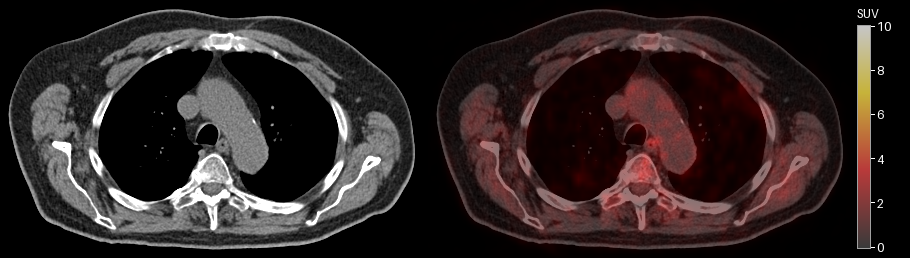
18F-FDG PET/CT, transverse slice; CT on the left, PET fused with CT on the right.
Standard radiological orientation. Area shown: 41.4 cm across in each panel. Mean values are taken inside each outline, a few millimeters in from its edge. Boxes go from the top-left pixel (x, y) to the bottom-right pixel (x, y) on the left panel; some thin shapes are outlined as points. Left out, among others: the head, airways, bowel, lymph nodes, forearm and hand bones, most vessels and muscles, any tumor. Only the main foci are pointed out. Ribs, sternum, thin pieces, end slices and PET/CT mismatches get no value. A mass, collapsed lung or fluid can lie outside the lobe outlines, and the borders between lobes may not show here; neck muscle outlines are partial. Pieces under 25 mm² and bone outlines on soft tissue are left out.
Thoracic level.
Structures:
Left lower lobe: (242, 167) to (324, 200); SUVmean about 0.6
Right lower lobe: (123, 187) to (142, 197)
Left upper lobe: (223, 54) to (336, 171); SUVmean about 0.7
Right upper lobe: (100, 50) to (208, 199); SUVmean about 0.5
Aorta: (199, 80) to (267, 173); SUVmean about 1.4
Left deep back muscles: (219, 204) to (250, 225); SUVmean about 1.4
Right deep back muscles: (174, 204) to (207, 225); SUVmean about 1.1
Left scapula: outline (369, 156) (379, 158) (379, 162) (366, 170) (352, 186) (346, 189) (336, 204) (324, 210) (314, 223) (309, 223) (319, 211) (330, 206) (337, 199) (343, 186) (352, 183) (358, 177) (365, 159)
Right scapula: outline (55, 141) (65, 142) (70, 145) (71, 175) (86, 193) (97, 211) (111, 221) (114, 226) (113, 228) (96, 221) (95, 210) (89, 199) (75, 186) (68, 174) (67, 155) (53, 146) (53, 142)
Sternum: (205, 34) to (237, 50)
Vertebrae (parts of two levels): (196, 154) to (230, 183) and outline (196, 189) (211, 198) (222, 190) (227, 190) (229, 197) (244, 201) (247, 208) (239, 210) (229, 203) (228, 197) (220, 197) (215, 202) (199, 199) (177, 210) (174, 203) and (206, 203) to (216, 230); SUVmean about 2.7
Right ribs: (146, 47) to (172, 63) and (92, 95) to (110, 125) and (89, 150) to (102, 176) and (165, 175) to (194, 203) and outline (109, 189) (118, 190) (122, 194) (145, 203) (156, 202) (148, 203) (148, 208) (134, 210) (119, 202) (112, 196)
Left ribs: (273, 52) to (278, 57) and (333, 101) to (345, 140) and (322, 161) to (341, 191) and outline (230, 181) (239, 191) (256, 198) (271, 203) (298, 203) (301, 206) (288, 213) (262, 210) (249, 205) (232, 192) (228, 186)